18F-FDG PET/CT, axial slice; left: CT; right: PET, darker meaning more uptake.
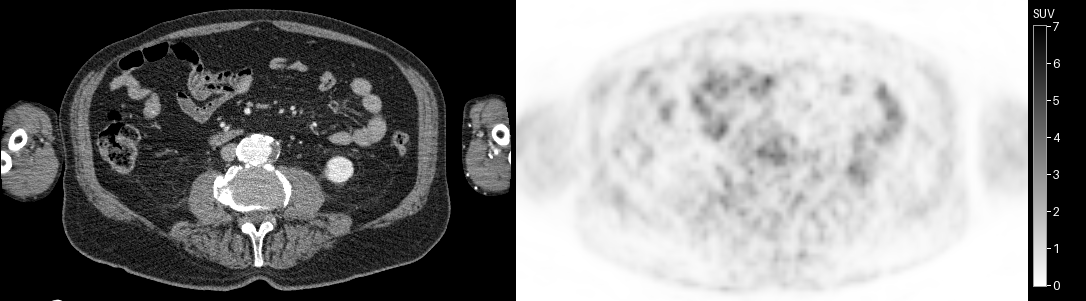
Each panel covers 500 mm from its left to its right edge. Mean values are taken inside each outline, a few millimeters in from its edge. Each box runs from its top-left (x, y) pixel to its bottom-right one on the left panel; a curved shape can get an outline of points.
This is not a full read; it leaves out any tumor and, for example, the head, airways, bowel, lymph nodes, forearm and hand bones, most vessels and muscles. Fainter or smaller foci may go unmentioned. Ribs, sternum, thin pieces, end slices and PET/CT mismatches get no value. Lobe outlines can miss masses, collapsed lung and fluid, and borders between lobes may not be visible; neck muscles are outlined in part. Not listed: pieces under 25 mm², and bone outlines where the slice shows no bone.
Abdominal level.
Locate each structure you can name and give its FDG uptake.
Anatomy and uptake:
- Left kidney: (323, 156) to (354, 183); SUVmean about 2.7
- Aorta: (237, 135) to (271, 164); SUVmean about 2.8
- Inferior vena cava: (220, 144) to (236, 160)
- Left deep back muscles: (266, 227) to (327, 268); SUVmean about 0.9
- Right deep back muscles: (188, 233) to (250, 266); SUVmean about 0.8
- Left psoas: (286, 169) to (320, 215); SUVmean about 1.2
- Right psoas: (191, 173) to (217, 223); SUVmean about 1.6
- Vertebrae (parts of two levels): (264, 164) to (271, 169) and (215, 165) to (237, 191) and (278, 173) to (291, 197) and outline (224, 190) (230, 192) (231, 198) (237, 205) (260, 205) (267, 208) (238, 211) (230, 204) (218, 200) (218, 196) and outline (264, 222) (270, 222) (271, 229) (263, 235) (260, 242) (262, 265) (257, 266) (254, 242) (251, 235) (244, 232) (241, 227) (244, 224) (251, 224) (257, 230)